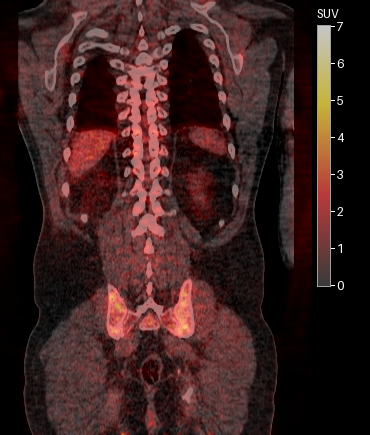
18F-FDG PET/CT, coronal view; PET fused with CT.
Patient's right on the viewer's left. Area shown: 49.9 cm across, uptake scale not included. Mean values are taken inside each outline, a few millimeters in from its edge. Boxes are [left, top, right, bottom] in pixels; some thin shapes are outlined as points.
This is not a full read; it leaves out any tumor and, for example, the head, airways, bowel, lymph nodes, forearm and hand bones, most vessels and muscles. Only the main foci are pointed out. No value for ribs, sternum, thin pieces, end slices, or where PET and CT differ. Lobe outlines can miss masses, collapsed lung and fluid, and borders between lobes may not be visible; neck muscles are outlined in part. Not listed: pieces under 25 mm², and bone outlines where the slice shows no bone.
The plane lies in the back part of the trunk.
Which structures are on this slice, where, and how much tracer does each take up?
Left kidney at [192, 193, 205, 203] and [190, 178, 199, 190]. Liver, [68, 129, 111, 175], SUVmean about 2.3. Left lower lobe [168, 34, 220, 130]: SUVmean about 0.4. Right lower lobe [75, 54, 116, 132]: SUVmean about 0.6. The spleen is at [188, 129, 224, 153], SUVmean about 1.5. Left deep back muscles [154, 221, 189, 295] and [143, 0, 164, 46]: SUVmean about 0.9. Right deep back muscles, [102, 212, 145, 303] and [115, 2, 138, 53], SUVmean about 0.9. Left gluteus maximus [197, 309, 253, 434]: SUVmean about 0.7. Right gluteus maximus, [44, 302, 117, 434], SUVmean about 0.5. The left gluteus medius is at [192, 279, 217, 335], SUVmean about 1.3. Right gluteus medius, [91, 287, 107, 321], SUVmean about 1.1. The left ilium is at [174, 279, 193, 336], SUVmean about 2.9. Left ischium: [182, 386, 192, 402]. Left hip bone: [177, 369, 179, 374]. The right ilium is at [106, 283, 126, 338], SUVmean about 2.7. Sacrum [121, 296, 177, 335]: SUVmean about 2.1. Left scapula outline 208,2 213,2 213,5 206,11 208,18 220,24 228,39 231,53 242,56 238,74 233,68 225,36 218,24 208,20 206,16 197,12 191,5 198,4 203,6: SUVmean about 0.9. The right scapula is at outline 79,11 83,11 84,16 77,22 71,35 56,52 54,85 53,89 48,89 44,73 46,69 51,69 54,65 54,54 57,45 62,37 67,36 73,29 73,15, SUVmean about 0.7. Vertebrae (parts of 17 levels), [136, 0, 140, 5] and [138, 11, 142, 21] and [139, 26, 143, 36] and [157, 32, 163, 38] and [138, 39, 147, 50] and [121, 47, 128, 55] and [134, 47, 162, 65] and [122, 64, 159, 81] and [144, 77, 156, 93] and [124, 79, 140, 96] and [146, 92, 156, 106] and [127, 94, 139, 111] and [147, 107, 154, 121] and [129, 109, 139, 128] and [149, 124, 157, 138] and [132, 126, 140, 145] and [149, 139, 157, 155] and [132, 141, 142, 158] and [123, 159, 142, 177] and [150, 159, 159, 177] and [162, 167, 168, 171] and outline 136,180 140,182 140,186 144,191 143,205 140,211 140,199 137,194 135,196 124,196 123,198 120,196 124,191 130,191 135,185 and outline 154,180 156,180 162,191 171,191 171,196 157,194 154,197 153,211 150,191 and [132, 201, 138, 215] and outline 157,201 165,212 174,210 175,213 154,217 156,233 150,230 147,224 142,233 136,233 136,227 141,217 145,214 155,215 155,202 and [158, 225, 163, 235] and [131, 229, 135, 235] and [144, 238, 153, 252] and [146, 262, 151, 276] and [146, 283, 151, 293], SUVmean about 1.7. Right ribs at [86, 30, 107, 36] and [79, 43, 93, 51] and [100, 43, 118, 51] and [73, 58, 82, 66] and [110, 60, 123, 68] and [70, 73, 78, 85] and [116, 77, 125, 85] and [117, 92, 127, 102] and [68, 94, 74, 106] and [119, 109, 128, 119] and [66, 116, 72, 130] and [122, 127, 129, 136] and [63, 148, 68, 160] and [122, 148, 130, 156] and [124, 167, 129, 175] and [62, 184, 67, 196] and [80, 214, 85, 222]. The left ribs are at [192, 24, 207, 33] and [165, 26, 178, 35] and [204, 39, 213, 50] and [162, 43, 170, 53] and [210, 56, 217, 66] and [160, 60, 167, 68] and [214, 73, 221, 85] and [157, 75, 165, 85] and [157, 90, 165, 100] and [218, 92, 225, 104] and [157, 107, 165, 117] and [223, 114, 229, 128] and [158, 124, 165, 134] and [229, 144, 234, 158] and [160, 146, 166, 155] and [161, 167, 167, 175] and [232, 186, 237, 196] and [219, 219, 223, 226].